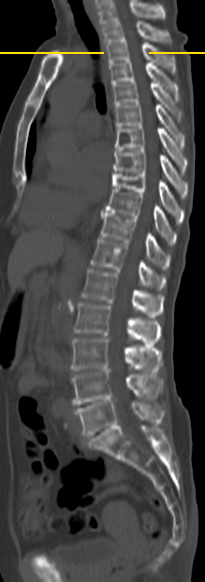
The yellow line on this side view shows where the following axial slice lies.
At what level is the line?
The line crosses the T3 vertebral body.
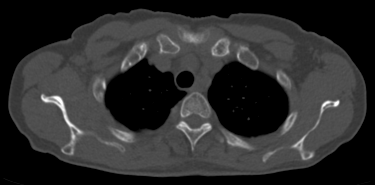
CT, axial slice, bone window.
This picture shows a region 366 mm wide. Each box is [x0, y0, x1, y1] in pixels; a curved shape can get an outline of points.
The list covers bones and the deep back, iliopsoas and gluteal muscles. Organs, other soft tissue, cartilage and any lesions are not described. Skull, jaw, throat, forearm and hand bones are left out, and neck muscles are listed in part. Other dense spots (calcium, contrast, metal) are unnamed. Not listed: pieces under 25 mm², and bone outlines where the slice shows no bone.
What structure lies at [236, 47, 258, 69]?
Left rib 1.
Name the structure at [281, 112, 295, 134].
Left rib 3.
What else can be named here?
Left clavicle: [208, 35, 230, 56]
Left rib 2: [276, 72, 289, 89]
Right rib 2: [93, 79, 105, 101]
Left rib 4: [222, 130, 251, 148]
T3: [181, 92, 211, 117] and outline 181,121 185,122 190,129 198,129 203,124 206,126 209,124 211,129 195,141 192,149 192,144 186,133 176,128 176,124
Left scapula: outline 326,100 338,100 339,103 325,109 317,125 307,135 304,147 313,153 311,157 303,159 296,149 281,148 266,160 263,159 266,152 284,145 290,146 306,133 316,122 321,104
Right scapula: outline 42,94 60,96 74,124 84,131 95,131 98,137 115,142 118,147 96,140 93,134 84,134 76,141 72,154 63,152 61,149 70,138 69,130 60,109 44,102
Right rib 1: [121, 42, 146, 71]
Right paraspinal muscles: [156, 133, 188, 157]
Right clavicle: [156, 32, 181, 54]
Sternum: [173, 27, 212, 44]
Left paraspinal muscles: [198, 136, 225, 158]
Right rib 3: [110, 129, 135, 141]